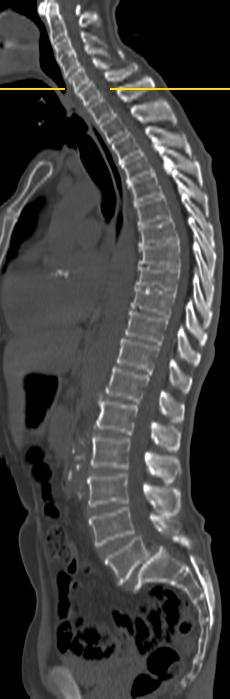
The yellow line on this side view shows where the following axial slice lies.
The slice is at C6.
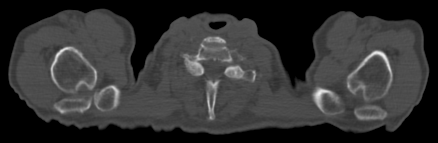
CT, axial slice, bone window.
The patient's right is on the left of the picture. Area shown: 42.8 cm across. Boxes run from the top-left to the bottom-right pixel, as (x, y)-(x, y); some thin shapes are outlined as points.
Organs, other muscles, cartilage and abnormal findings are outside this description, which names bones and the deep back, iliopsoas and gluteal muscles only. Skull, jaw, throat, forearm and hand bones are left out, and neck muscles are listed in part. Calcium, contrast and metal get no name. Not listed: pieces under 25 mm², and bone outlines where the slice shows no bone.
[{"structure": "part of C5", "location": "(203, 36)-(225, 43)"}, {"structure": "C6", "location": "(183, 45)-(234, 73) and (224, 65)-(239, 76) and (238, 54)-(245, 60)"}, {"structure": "part of C7", "location": "(208, 81)-(217, 118) and (238, 68)-(256, 81) and (189, 70)-(200, 75)"}, {"structure": "left clavicle", "location": "(312, 87)-(341, 113)"}, {"structure": "right clavicle", "location": "(95, 85)-(120, 110)"}, {"structure": "left humerus", "location": "(347, 49)-(392, 102)"}, {"structure": "right humerus", "location": "(50, 46)-(96, 95)"}, {"structure": "left scapula", "location": "(355, 101)-(385, 120)"}, {"structure": "right scapula", "location": "(54, 89)-(95, 113)"}, {"structure": "left paraspinal muscles (part)", "location": "(218, 82)-(248, 110)"}, {"structure": "right paraspinal muscles (part)", "location": "(174, 77)-(202, 107)"}]